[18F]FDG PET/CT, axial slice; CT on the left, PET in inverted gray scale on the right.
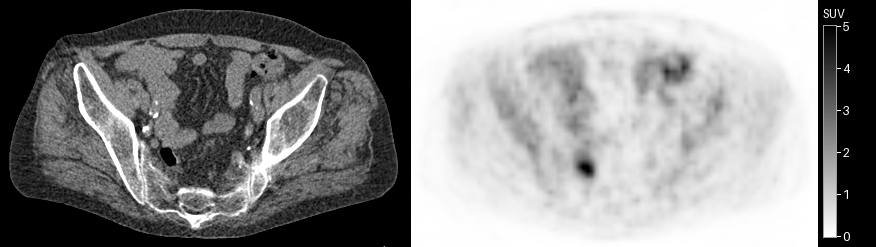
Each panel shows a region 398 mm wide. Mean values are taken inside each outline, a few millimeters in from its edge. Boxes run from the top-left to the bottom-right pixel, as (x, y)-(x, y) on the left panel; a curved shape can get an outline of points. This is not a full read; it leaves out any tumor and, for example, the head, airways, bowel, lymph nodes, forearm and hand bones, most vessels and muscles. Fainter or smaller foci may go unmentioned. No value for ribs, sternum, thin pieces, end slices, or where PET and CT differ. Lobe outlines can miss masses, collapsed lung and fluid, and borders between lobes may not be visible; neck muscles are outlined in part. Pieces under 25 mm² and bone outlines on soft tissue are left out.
Pelvis.
[{"structure": "left iliac artery", "location": "(249, 85)-(261, 106)"}, {"structure": "right iliac artery", "location": "(149, 98)-(157, 117)"}, {"structure": "left iliac vein", "location": "(252, 104)-(264, 123)"}, {"structure": "right iliac vein", "location": "(142, 93)-(148, 109)"}, {"structure": "left gluteus maximus", "location": "outline (346, 170) (361, 170) (361, 181) (353, 188) (303, 198) (267, 217) (252, 220) (251, 213) (255, 209) (291, 182)", "uptake": "SUVmean 0.6"}, {"structure": "right gluteus maximus", "location": "outline (48, 159) (74, 162) (99, 173) (130, 195) (141, 207) (142, 214) (126, 214) (87, 192) (49, 180) (41, 171) (41, 164)", "uptake": "SUVmean 0.5"}, {"structure": "left gluteus medius", "location": "outline (355, 84) (362, 84) (367, 92) (368, 112) (354, 160) (344, 168) (288, 174) (289, 165) (339, 131)", "uptake": "SUVmean 0.8"}, {"structure": "right gluteus medius", "location": "outline (49, 82) (56, 90) (57, 107) (65, 123) (93, 144) (110, 161) (108, 166) (103, 168) (73, 155) (48, 154) (40, 148) (40, 96)", "uptake": "SUVmean 0.8"}, {"structure": "left gluteus minimus", "location": "outline (334, 82) (342, 85) (342, 101) (336, 120) (318, 143) (300, 151) (325, 115)", "uptake": "SUVmean 0.8"}, {"structure": "right gluteus minimus", "location": "outline (63, 70) (70, 73) (77, 109) (99, 136) (100, 144) (83, 134) (66, 114) (58, 86) (58, 76)", "uptake": "SUVmean 0.7"}, {"structure": "left iliopsoas", "location": "outline (315, 61) (324, 62) (327, 71) (315, 74) (279, 106) (273, 109) (265, 106) (262, 92) (266, 85) (282, 81)", "uptake": "SUVmean 0.9"}, {"structure": "right iliopsoas", "location": "outline (81, 53) (88, 53) (112, 78) (134, 82) (139, 87) (141, 98) (133, 111) (120, 111) (106, 97) (89, 68) (81, 61)", "uptake": "SUVmean 1.1"}, {"structure": "left ilium", "location": "outline (317, 75) (324, 76) (327, 84) (316, 124) (298, 148) (274, 165) (265, 188) (252, 200) (251, 167) (262, 157) (268, 119) (277, 108) (301, 93)", "uptake": "SUVmean 1.4"}, {"structure": "right ilium", "location": "outline (78, 62) (88, 68) (100, 91) (133, 124) (142, 176) (142, 192) (136, 197) (126, 188) (105, 142) (81, 114) (74, 80) (74, 68)", "uptake": "SUVmean 1.6"}, {"structure": "sacrum", "location": "outline (142, 144) (151, 166) (167, 178) (163, 178) (161, 184) (171, 199) (177, 198) (178, 190) (192, 187) (224, 196) (233, 192) (248, 176) (251, 198) (247, 209) (237, 215) (215, 214) (199, 226) (192, 226) (177, 212) (158, 212) (145, 200) (145, 181) (140, 166)", "uptake": "SUVmean 0.7"}]
Further areas of uptake in the abdomen or pelvis: (169, 163)-(180, 173); peak above SUV 5, the top of the scale.